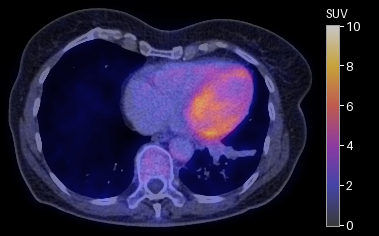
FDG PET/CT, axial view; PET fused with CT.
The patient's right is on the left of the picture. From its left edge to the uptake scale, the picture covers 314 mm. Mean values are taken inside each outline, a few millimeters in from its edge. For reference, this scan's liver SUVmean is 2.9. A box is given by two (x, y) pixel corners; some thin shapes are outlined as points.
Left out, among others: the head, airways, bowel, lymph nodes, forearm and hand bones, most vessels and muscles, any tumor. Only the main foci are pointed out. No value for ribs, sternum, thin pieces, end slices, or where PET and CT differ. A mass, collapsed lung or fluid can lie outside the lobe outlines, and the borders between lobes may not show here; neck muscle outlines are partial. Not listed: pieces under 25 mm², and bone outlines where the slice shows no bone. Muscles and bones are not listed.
Thoracic level.
[{"structure": "left lower lobe", "location": "(179, 137)-(262, 194)", "uptake": "SUVmean about 1.1, well below the liver"}, {"structure": "right lower lobe", "location": "(39, 88)-(149, 197)", "uptake": "SUVmean about 0.8, well below the liver"}, {"structure": "right middle lobe", "location": "(43, 40)-(144, 100)", "uptake": "SUVmean about 0.7, well below the liver"}, {"structure": "left upper lobe", "location": "(230, 69)-(269, 142)", "uptake": "SUVmean about 0.8, well below the liver"}, {"structure": "myocardium", "location": "outline (227, 61) (243, 65) (252, 75) (255, 86) (252, 105) (243, 122) (229, 133) (203, 136) (199, 128) (216, 128) (239, 113) (248, 91) (244, 72) (227, 68) (217, 74) (190, 101) (186, 111) (180, 108) (179, 101) (197, 80)", "uptake": "SUVmean about 4.0, above the liver"}, {"structure": "left atrium", "location": "(185, 118)-(195, 125)"}, {"structure": "right atrium", "location": "(125, 77)-(175, 130)", "uptake": "SUVmean about 2.0, below the liver"}, {"structure": "left ventricle", "location": "(187, 69)-(247, 128)", "uptake": "SUVmean about 4.8, above the liver"}, {"structure": "right ventricle", "location": "(150, 58)-(226, 102)", "uptake": "SUVmean about 2.5, similar to the liver"}, {"structure": "aorta", "location": "(170, 138)-(192, 160)", "uptake": "SUVmean about 2.2, below the liver"}, {"structure": "inferior vena cava", "location": "(133, 121)-(161, 134)"}]